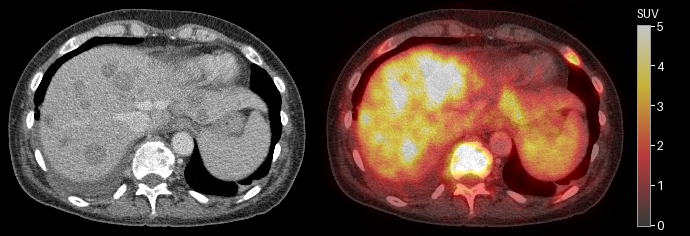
PET/CT with FDG, transverse slice; left: CT; right: fused PET/CT.
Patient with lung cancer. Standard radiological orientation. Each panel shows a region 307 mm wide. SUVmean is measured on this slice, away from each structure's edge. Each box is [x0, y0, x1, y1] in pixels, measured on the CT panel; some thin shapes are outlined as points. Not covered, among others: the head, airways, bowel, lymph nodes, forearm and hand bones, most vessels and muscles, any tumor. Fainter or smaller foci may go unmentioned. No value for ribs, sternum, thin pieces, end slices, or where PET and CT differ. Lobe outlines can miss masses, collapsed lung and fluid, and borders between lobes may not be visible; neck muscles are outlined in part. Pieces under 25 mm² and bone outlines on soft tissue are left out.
Lower chest and upper abdomen.
On this slice:
Liver: [41, 47, 250, 177]; SUVmean 3.1
Left lower lobe: outline 261,95 280,96 280,137 275,142 266,174 229,195 196,191 185,178 185,169 196,145 206,171 224,181 246,178 265,160 270,148 271,127 268,107; SUVmean 0.7, well below the liver
Right lower lobe: outline 56,61 61,62 60,66 50,76 49,83 44,90 43,100 36,107 38,110 36,118 34,96 37,87 47,70
Right middle lobe: outline 91,38 141,40 135,43 105,41 94,44 67,60 57,61
Left upper lobe: [250, 64, 278, 94]
Spleen: [202, 113, 267, 175]; SUVmean 2.9, similar to the liver
Stomach: [202, 113, 241, 135]
Myocardium: [208, 53, 240, 86]
Left ventricle: [221, 59, 233, 72]
Right ventricle: [170, 53, 218, 81]; SUVmean 1.0, well below the liver
Aorta: [171, 132, 193, 155]; SUVmean 1.5, below the liver
Inferior vena cava: [125, 110, 150, 132]; SUVmean 2.4, below the liver
Left deep back muscles: [158, 198, 210, 217]; SUVmean 0.7
Right deep back muscles: [107, 198, 147, 215]; SUVmean 0.7
Vertebra: [132, 143, 173, 179] and [136, 184, 170, 208]; overlapped by the focus
Right ribs: [59, 38, 76, 54] and [31, 73, 41, 89] and [27, 112, 33, 128] and [36, 152, 46, 171] and [114, 186, 125, 197] and [70, 198, 87, 206]
Left ribs: [247, 47, 261, 64] and [275, 78, 284, 92] and [281, 112, 286, 124] and [273, 144, 280, 160] and [238, 187, 258, 201] and [190, 190, 206, 201]
Focal uptake in the spine, at [136, 146, 167, 170]: peak above SUV 5, the top of the scale.
There is also increased uptake at [103, 59, 141, 101] (peak above SUV 5, the top of the scale).